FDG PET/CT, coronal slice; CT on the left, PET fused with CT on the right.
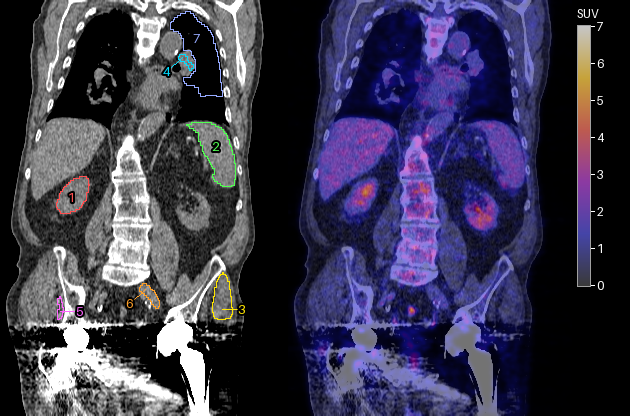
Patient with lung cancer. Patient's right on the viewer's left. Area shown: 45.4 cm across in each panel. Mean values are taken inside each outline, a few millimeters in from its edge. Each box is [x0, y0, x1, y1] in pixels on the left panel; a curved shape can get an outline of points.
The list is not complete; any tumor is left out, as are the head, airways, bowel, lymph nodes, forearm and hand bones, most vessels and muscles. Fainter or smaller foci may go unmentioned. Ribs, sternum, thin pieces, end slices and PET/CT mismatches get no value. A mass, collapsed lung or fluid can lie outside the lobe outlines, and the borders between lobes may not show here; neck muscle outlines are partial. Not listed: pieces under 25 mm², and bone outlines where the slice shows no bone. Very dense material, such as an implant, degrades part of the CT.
The plane lies in the back part of the trunk.
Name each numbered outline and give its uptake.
1: right kidney, SUVmean about 2.5
2: spleen, SUVmean about 1.9
3: left gluteus medius, SUVmean about 0.8
4: pulmonary artery
5: right gluteus minimus
6: left iliac vein, SUVmean about 1.4
7: left upper lobe, SUVmean about 0.7
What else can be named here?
Left adrenal gland: [167, 144, 176, 156]
Right adrenal gland: [96, 152, 100, 156]
Left kidney: [176, 191, 210, 229] and [179, 182, 182, 186]; SUVmean about 2.8
Liver: [31, 118, 105, 200]; SUVmean about 2.1
Left lower lobe: [174, 84, 227, 125]; SUVmean about 0.6
Right lower lobe: [48, 54, 129, 128] and [101, 77, 109, 87] and [92, 90, 100, 98] and [92, 81, 94, 89]; SUVmean about 0.6
Right upper lobe: [76, 9, 132, 55]; SUVmean about 0.7
Left atrium: [144, 84, 156, 102]
Aorta: [137, 112, 164, 140] and [160, 32, 180, 61]; SUVmean about 1.6
Right gluteus medius: [20, 251, 55, 323]; SUVmean about 0.8
Left gluteus minimus: [198, 289, 211, 325]; SUVmean about 0.7
Left iliopsoas: outline 153,201 157,206 160,218 170,230 175,244 176,263 173,282 176,283 181,275 187,275 189,279 192,279 202,269 202,266 205,264 208,266 207,276 201,286 195,289 187,299 176,304 169,303 167,290 161,284 151,261 151,247 153,246 153,238 151,237 151,227 153,226 151,202; SUVmean about 0.9
Right psoas: [87, 189, 109, 256]; SUVmean about 0.8
Right iliacus: [67, 255, 80, 280]; SUVmean about 0.7
Left hip bone: outline 214,255 217,255 223,262 224,269 216,275 203,292 194,317 194,323 190,326 191,331 172,331 165,335 161,344 158,344 157,335 164,320 167,318 169,309 185,302 195,290 207,282 210,260; SUVmean about 1.2
Left inferior pubic (ischiopubic) ramus: [136, 375, 149, 389]
Right hip bone: outline 55,245 61,245 65,251 63,271 67,280 73,285 80,285 84,292 81,316 89,324 91,342 97,350 95,354 97,356 96,363 100,367 107,369 112,375 112,383 108,387 92,374 92,369 88,364 76,361 71,351 70,343 65,340 62,330 57,325 61,323 64,316 65,300 59,272 57,271 57,257 53,250; SUVmean about 1.0
Sacrum: [102, 264, 146, 286]; SUVmean about 2.0
Left femur: [156, 324, 208, 415]; SUVmean about 0.2
Right femur: [38, 330, 89, 393]; SUVmean about 0.4
Left scapula: outline 214,0 224,4 242,0 235,13 238,44 244,64 242,85 236,72 236,32 233,15 217,5; SUVmean about 1.1
Right scapula: outline 68,0 85,0 85,1 73,1 68,7 67,12 64,15 63,21 61,22 61,27 57,43 58,45 58,53 51,73 51,81 52,82 51,87 49,91 48,91 46,89 46,81 48,76 49,64 50,62 54,61 54,58 56,55 57,51 57,36 59,31 59,26 62,18 62,15 64,14 64,11 67,8
Vertebrae (parts of 12 levels): [145, 0, 160, 3] and [130, 0, 146, 10] and [156, 0, 173, 12] and [137, 19, 160, 38] and [137, 36, 157, 50] and [137, 49, 152, 61] and [125, 137, 131, 140] and [118, 139, 135, 156] and [112, 157, 143, 175] and [112, 178, 147, 201] and [113, 199, 150, 220] and [112, 223, 150, 244] and [107, 244, 147, 267]; SUVmean about 2.2
Right ribs: [86, 7, 94, 18] and [132, 13, 139, 23] and [76, 22, 83, 33] and [68, 39, 74, 48] and [63, 56, 70, 68] and [57, 77, 63, 87] and [47, 99, 52, 111] and [35, 129, 39, 141] and [26, 169, 30, 177]
Left ribs: outline 180,0 181,2 188,2 189,4 201,7 208,17 207,20 192,8 173,8 173,4 and [161, 17, 165, 25] and [216, 30, 220, 40] and [219, 49, 225, 59] and [223, 69, 227, 78] and [223, 86, 229, 96] and [225, 109, 229, 121] and [233, 137, 238, 149] and [237, 165, 241, 173] and [236, 199, 241, 209]
On PET there is increased uptake at [188, 208, 190, 211], in or next to the left kidney (peak SUV 4.4 in this picture). Increased uptake in or close to the right kidney lies at [74, 186, 80, 196]; peak SUV 5.1 in this picture.
There is also increased uptake at [122, 309, 124, 312] (peak SUV 5.1 in this picture), outside the named organs.